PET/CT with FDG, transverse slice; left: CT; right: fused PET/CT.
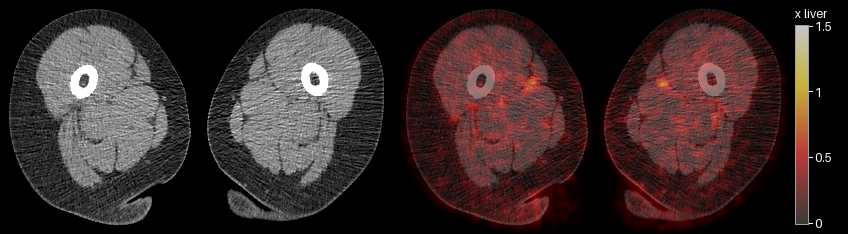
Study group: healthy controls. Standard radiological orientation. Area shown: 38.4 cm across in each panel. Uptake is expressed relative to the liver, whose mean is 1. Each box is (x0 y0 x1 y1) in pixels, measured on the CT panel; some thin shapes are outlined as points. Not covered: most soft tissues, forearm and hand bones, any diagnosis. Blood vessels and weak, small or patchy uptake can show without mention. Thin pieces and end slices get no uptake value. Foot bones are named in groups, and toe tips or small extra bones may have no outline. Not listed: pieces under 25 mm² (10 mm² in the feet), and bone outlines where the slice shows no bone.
Thigh level.
| Structure | Location | Uptake |
|---|---|---|
| left femur | (301 62 328 96) | about 0.2 x liver |
| right femur | (70 64 97 98) | about 0.2 x liver |